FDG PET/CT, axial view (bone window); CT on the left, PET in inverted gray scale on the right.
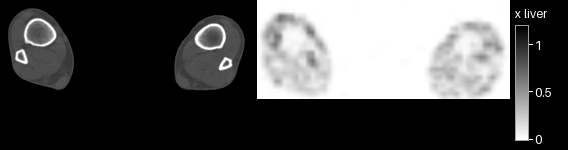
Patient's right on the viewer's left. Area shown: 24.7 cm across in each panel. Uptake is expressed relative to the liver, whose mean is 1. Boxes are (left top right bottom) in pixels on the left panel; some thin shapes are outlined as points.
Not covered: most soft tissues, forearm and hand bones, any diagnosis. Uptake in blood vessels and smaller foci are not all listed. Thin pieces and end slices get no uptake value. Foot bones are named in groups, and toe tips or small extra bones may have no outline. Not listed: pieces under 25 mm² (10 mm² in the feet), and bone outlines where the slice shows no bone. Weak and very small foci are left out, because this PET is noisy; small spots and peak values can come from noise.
The slice passes through the lower legs.
Outlined structures:
- Left fibula: (218 56 232 70)
- Right fibula: (15 49 28 64)
- Left tibia: (194 23 226 50); mean uptake 0.1 times the liver's
- Right tibia: (23 17 56 47); mean uptake 0.1 times the liver's